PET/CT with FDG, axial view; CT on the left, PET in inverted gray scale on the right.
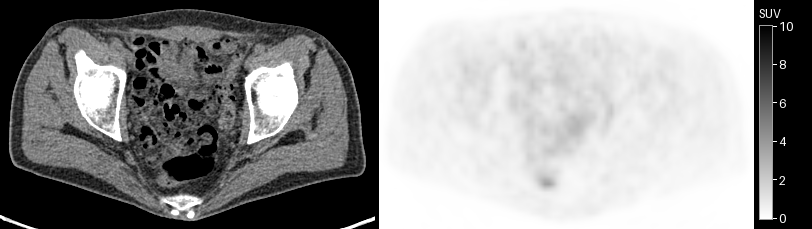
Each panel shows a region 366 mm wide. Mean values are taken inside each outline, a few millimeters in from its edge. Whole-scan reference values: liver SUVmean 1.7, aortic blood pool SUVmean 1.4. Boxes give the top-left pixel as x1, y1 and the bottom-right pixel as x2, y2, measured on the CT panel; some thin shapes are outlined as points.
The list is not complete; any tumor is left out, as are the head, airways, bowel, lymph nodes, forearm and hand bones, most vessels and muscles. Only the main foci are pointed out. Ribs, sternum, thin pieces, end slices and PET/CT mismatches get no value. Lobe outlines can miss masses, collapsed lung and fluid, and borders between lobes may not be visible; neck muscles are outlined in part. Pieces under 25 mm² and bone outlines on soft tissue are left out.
Pelvic level.
Left external iliac or femoral artery: x1=253 y1=44 x2=265 y2=53. The right external iliac or femoral artery is at x1=112 y1=39 x2=122 y2=49. Left external iliac or femoral vein: x1=244 y1=54 x2=254 y2=69. Right external iliac or femoral vein: x1=123 y1=48 x2=132 y2=61. Left gluteus maximus outline 340,130 345,134 345,152 339,163 287,170 237,197 219,198 230,176 259,156 278,148 322,139: SUVmean about 0.5. The right gluteus maximus is at outline 27,113 42,128 85,142 125,165 151,194 151,200 141,200 78,167 46,163 30,157 24,147, SUVmean about 0.5. The left gluteus medius is at x1=304 y1=74 x2=342 y2=138, SUVmean about 0.6. Right gluteus medius, x1=24 y1=61 x2=58 y2=126, SUVmean about 0.7. Left gluteus minimus, x1=290 y1=67 x2=323 y2=127, SUVmean about 0.7. The right gluteus minimus is at x1=50 y1=56 x2=81 y2=120, SUVmean about 0.8. Left iliopsoas x1=253 y1=39 x2=308 y2=64: SUVmean about 0.7. Right iliopsoas x1=67 y1=31 x2=122 y2=66: SUVmean about 0.8. Left ilium and acetabulum, x1=246 y1=62 x2=297 y2=143, SUVmean about 0.9. The right ilium and acetabulum are at x1=75 y1=51 x2=125 y2=140, SUVmean about 1.1. Coccyx or lowest sacrum x1=161 y1=196 x2=202 y2=217: SUVmean about 0.4.